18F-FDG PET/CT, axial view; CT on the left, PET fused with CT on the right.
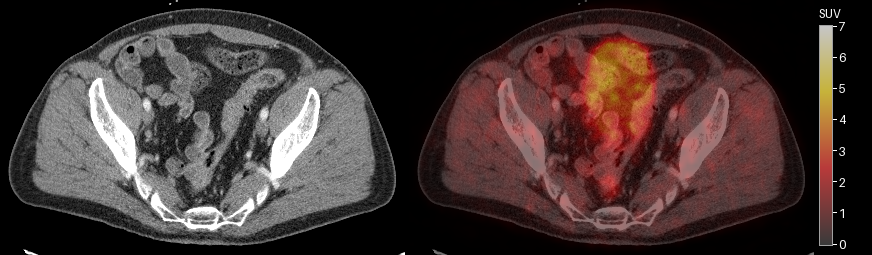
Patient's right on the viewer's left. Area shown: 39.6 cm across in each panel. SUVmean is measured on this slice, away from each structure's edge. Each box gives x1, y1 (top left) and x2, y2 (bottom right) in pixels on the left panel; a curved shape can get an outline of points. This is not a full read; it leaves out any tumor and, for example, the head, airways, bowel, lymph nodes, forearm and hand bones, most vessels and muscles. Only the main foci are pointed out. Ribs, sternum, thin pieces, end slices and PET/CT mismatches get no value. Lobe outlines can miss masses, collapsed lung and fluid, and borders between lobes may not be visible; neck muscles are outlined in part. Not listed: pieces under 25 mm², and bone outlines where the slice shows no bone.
The slice passes through the pelvis.
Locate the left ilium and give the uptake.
At x1=270 y1=88 x2=318 y2=179 and x1=258 y1=189 x2=266 y2=202; SUVmean 1.0.
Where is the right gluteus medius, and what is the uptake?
Outline 55,91 63,94 67,124 72,133 101,165 117,175 108,175 95,167 41,161 39,135 42,117 48,97; SUVmean 0.8.
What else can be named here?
Right gluteus minimus: outline 75,82 83,88 87,118 109,148 110,159 91,147 73,127 68,89; SUVmean 1.1
Left external iliac artery: x1=259 y1=106 x2=267 y2=118
Right ilium: outline 96,79 103,85 107,104 134,137 137,173 147,186 147,193 139,191 135,176 119,164 91,119 90,88; SUVmean 1.0
Sacrum: outline 155,194 161,204 178,217 188,209 204,206 217,209 225,217 232,216 250,199 254,207 240,225 225,222 212,230 190,228 180,221 162,219 152,205; SUVmean 0.7
Right gluteus maximus: outline 42,163 75,169 118,186 149,206 158,224 145,224 126,211 92,199 47,190 36,179; SUVmean 0.6
Left external iliac vein: x1=256 y1=119 x2=267 y2=134
Right external iliac artery: x1=142 y1=97 x2=151 y2=110
Left gluteus minimus: outline 330,94 337,95 340,100 335,109 331,138 312,156 301,159 299,155 318,133 325,99; SUVmean 1.1
Right iliopsoas: outline 85,66 98,66 109,71 137,95 140,114 132,127 119,118 101,80 82,73; SUVmean 0.9
Right external iliac vein: x1=142 y1=109 x2=152 y2=124
Left gluteus medius: x1=288 y1=97 x2=369 y2=185; SUVmean 0.9
Left gluteus maximus: outline 365,169 368,169 368,187 358,198 304,211 260,230 245,227 248,217 292,192 351,177; SUVmean 0.6
Left iliopsoas: x1=268 y1=71 x2=331 y2=130; SUVmean 0.8
Further areas of uptake in the abdomen or pelvis: x1=186 y1=54 x2=208 y2=91, x1=211 y1=46 x2=230 y2=66, x1=182 y1=93 x2=187 y2=99, x1=202 y1=93 x2=207 y2=99 and x1=198 y1=44 x2=203 y2=49; brightest of these: peak SUV 4.6 in this picture.